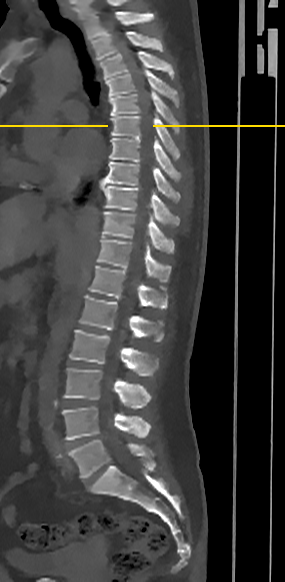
The yellow line on this side view shows where the following axial slice lies.
Level: T6.
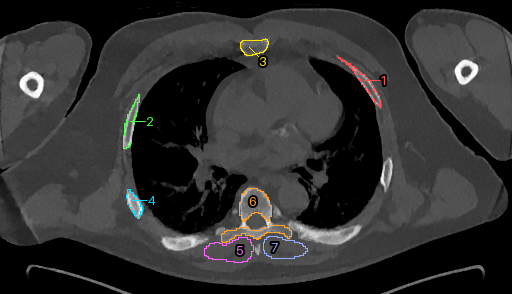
Axial CT, bone window.
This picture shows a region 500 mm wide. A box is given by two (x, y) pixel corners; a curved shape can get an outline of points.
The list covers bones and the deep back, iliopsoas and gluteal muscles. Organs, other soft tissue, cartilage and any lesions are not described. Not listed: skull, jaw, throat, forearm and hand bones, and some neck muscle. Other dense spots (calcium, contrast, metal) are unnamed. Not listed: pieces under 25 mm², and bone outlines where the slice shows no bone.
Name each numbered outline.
1: left rib 4
2: right rib 4
3: sternum
4: right rib 5
5: right paraspinal muscles
6: T6
7: left paraspinal muscles
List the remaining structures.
Part of T5: (255, 245)-(260, 255)
Left rib 5: (381, 157)-(393, 191)
Left rib 6: (286, 220)-(362, 244)
Right rib 6: outline (222, 225) (225, 229) (219, 235) (193, 247) (172, 250) (161, 244) (161, 237) (213, 234)
Left humerus: (454, 58)-(479, 84)
Right humerus: (18, 70)-(43, 98)